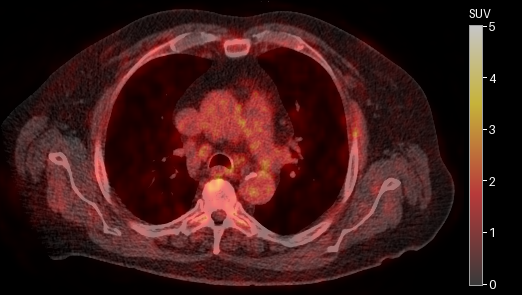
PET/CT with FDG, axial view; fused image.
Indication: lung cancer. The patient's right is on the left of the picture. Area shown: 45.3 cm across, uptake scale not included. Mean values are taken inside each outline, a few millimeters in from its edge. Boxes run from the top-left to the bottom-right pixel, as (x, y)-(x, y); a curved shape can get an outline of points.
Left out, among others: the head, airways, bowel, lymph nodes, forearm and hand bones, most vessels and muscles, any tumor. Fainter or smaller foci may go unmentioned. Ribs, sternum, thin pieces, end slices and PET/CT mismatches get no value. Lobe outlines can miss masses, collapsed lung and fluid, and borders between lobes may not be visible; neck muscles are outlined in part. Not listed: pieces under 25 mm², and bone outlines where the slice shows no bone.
Chest.
Left lower lobe, (255, 199)-(323, 233), SUVmean about 0.4. The right lower lobe is at (121, 196)-(185, 222), SUVmean about 0.6. The left upper lobe is at (260, 49)-(347, 208), SUVmean about 0.6. Right upper lobe, (106, 55)-(207, 210), SUVmean about 0.6. Aorta (203, 92)-(242, 139) and (238, 172)-(276, 204): SUVmean about 1.8. Pulmonary artery (243, 99)-(279, 168): SUVmean about 1.7. The left deep back muscles are at (223, 231)-(262, 253), SUVmean about 0.8. Right deep back muscles, (175, 229)-(211, 251), SUVmean about 0.8. The left scapula is at outline (389, 178) (398, 180) (398, 186) (386, 190) (380, 196) (372, 213) (343, 236) (336, 250) (327, 250) (336, 243) (343, 230) (355, 226) (370, 211) (382, 184). Right scapula: outline (55, 152) (65, 156) (78, 191) (97, 207) (105, 223) (118, 230) (119, 234) (104, 230) (96, 210) (73, 189) (67, 170) (49, 158) (49, 155). Sternum: (224, 38)-(250, 57). Vertebrae (parts of two levels) (203, 180)-(236, 202) and outline (206, 200) (233, 203) (233, 215) (247, 223) (253, 235) (248, 236) (239, 228) (224, 224) (228, 212) (220, 207) (211, 211) (213, 224) (184, 233) (184, 226) (203, 215) and (214, 228)-(222, 253): SUVmean about 1.7. The right ribs are at outline (169, 42) (174, 53) (161, 54) (144, 62) (117, 90) (124, 75) (144, 55) and (95, 146)-(111, 204) and outline (199, 200) (202, 202) (201, 212) (177, 233) (151, 236) (134, 228) (134, 225) (159, 226) (170, 223) (192, 210). Left ribs at outline (297, 37) (310, 46) (327, 63) (333, 72) (336, 84) (331, 74) (316, 59) (302, 51) (295, 50) (300, 45) and (343, 143)-(357, 202) and outline (237, 204) (278, 239) (288, 239) (324, 222) (328, 225) (310, 241) (284, 245) (256, 235) (253, 228) (235, 213).